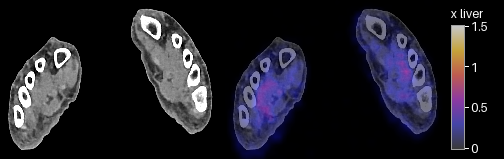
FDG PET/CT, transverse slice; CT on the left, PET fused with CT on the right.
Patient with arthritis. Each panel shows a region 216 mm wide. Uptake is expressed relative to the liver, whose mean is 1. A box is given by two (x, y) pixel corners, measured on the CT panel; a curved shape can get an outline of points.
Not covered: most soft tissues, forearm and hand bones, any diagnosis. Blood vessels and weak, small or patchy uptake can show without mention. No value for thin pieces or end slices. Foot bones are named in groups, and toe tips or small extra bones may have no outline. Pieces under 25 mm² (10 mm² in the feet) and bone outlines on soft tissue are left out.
Ankle or foot level.
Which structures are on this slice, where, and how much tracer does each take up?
On this slice:
- Left metatarsal bones: outline (172, 32) (181, 35) (182, 45) (191, 52) (199, 66) (207, 89) (207, 103) (202, 111) (195, 105) (194, 88) (188, 84) (189, 72) (182, 49) (172, 42) and (140, 14)-(161, 37); mean uptake 0.1 times the liver's
- Right metatarsal bones: outline (39, 57) (45, 58) (44, 67) (36, 72) (30, 103) (24, 109) (21, 127) (17, 127) (14, 104) (19, 88) and (54, 46)-(70, 67); mean uptake 0.1 times the liver's